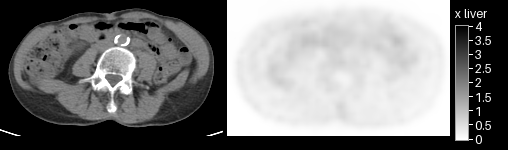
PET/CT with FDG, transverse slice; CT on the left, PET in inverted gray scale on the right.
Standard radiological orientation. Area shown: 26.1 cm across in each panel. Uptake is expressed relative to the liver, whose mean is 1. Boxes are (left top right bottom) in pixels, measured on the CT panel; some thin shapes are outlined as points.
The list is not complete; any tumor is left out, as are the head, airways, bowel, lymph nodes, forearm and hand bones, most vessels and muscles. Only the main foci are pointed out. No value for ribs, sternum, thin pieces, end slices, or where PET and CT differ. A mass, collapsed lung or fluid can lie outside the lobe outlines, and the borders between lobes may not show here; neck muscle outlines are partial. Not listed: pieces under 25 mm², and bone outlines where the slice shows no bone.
Abdominal level.
Aorta at (115 34 128 45). Left deep back muscles, (118 93 159 121), mean uptake 0.3 times the liver's. The right deep back muscles are at (60 88 107 118), mean uptake 0.3 times the liver's. Left psoas, (139 52 154 80), mean uptake 0.3 times the liver's. Right psoas, (73 48 95 76), mean uptake 0.4 times the liver's. Vertebrae (parts of two levels) (80 48 134 93) and (120 87 126 93) and (108 103 115 111): mean uptake 0.6 times the liver's.